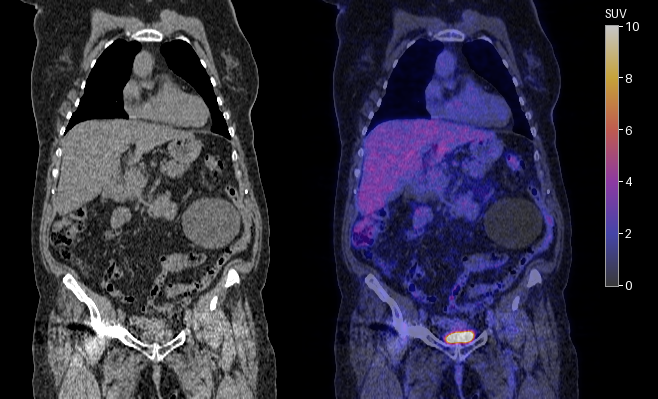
18F-FDG PET/CT, coronal view; left: CT; right: fused PET/CT.
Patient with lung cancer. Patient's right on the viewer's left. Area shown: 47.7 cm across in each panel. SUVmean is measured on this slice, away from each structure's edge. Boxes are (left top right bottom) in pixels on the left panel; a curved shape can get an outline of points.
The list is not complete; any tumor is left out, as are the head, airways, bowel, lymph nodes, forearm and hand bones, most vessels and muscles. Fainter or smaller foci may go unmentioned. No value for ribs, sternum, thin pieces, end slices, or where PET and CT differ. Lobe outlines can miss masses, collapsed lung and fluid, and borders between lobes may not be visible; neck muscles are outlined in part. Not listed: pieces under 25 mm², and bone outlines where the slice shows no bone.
The plane lies in the middle of the trunk.
[{"structure": "urinary bladder", "location": "(137 318 172 342)", "uptake": "peak over SUV 10, where the scale ends"}, {"structure": "liver", "location": "(55 120 188 214)", "uptake": "SUVmean about 3.0"}, {"structure": "right lower lobe", "location": "(65 126 70 132)"}, {"structure": "right middle lobe", "location": "(68 81 127 126)", "uptake": "SUVmean about 0.6"}, {"structure": "left upper lobe", "location": "outline 176,39 185,41 190,45 204,69 216,99 216,108 221,112 227,129 228,134 226,136 211,130 213,122 205,99 193,85 173,72 173,69 168,65 161,47 165,43 171,43", "uptake": "SUVmean about 0.5"}, {"structure": "right upper lobe", "location": "(86 39 139 81)", "uptake": "SUVmean about 0.6"}, {"structure": "pancreas", "location": "(114 172 146 201) and (165 159 188 177)", "uptake": "SUVmean about 2.0"}, {"structure": "stomach", "location": "(168 133 201 164)", "uptake": "SUVmean about 2.0"}, {"structure": "myocardium", "location": "(175 94 209 126)", "uptake": "SUVmean about 1.7"}, {"structure": "right atrium", "location": "(122 79 145 119)", "uptake": "SUVmean about 1.8"}, {"structure": "left ventricle", "location": "(186 101 204 123)", "uptake": "SUVmean about 1.7"}, {"structure": "right ventricle", "location": "(144 77 184 126)", "uptake": "SUVmean about 1.9"}, {"structure": "aorta", "location": "(132 51 151 78)", "uptake": "SUVmean about 2.0"}, {"structure": "left external iliac artery", "location": "(186 307 190 314)"}, {"structure": "right external iliac artery", "location": "(117 307 121 312)"}, {"structure": "left external iliac or femoral vein", "location": "(184 315 190 327)"}, {"structure": "right external iliac vein", "location": "(117 311 125 321)"}, {"structure": "portal and splenic vein", "location": "(119 146 127 153) and (161 165 166 171) and (128 169 134 171) and (126 163 129 166)"}, {"structure": "right gluteus minimus", "location": "(67 292 80 317)", "uptake": "SUVmean about 0.9"}, {"structure": "left iliopsoas", "location": "(192 273 226 347)", "uptake": "SUVmean about 1.1"}, {"structure": "right iliopsoas", "location": "(82 287 115 323)", "uptake": "SUVmean about 0.9"}, {"structure": "left pubic bone", "location": "outline 182,330 185,332 182,344 170,349 158,361 156,347 168,343", "uptake": "SUVmean about 1.3"}, {"structure": "left ilium", "location": "(225 268 238 287)", "uptake": "SUVmean about 1.0"}, {"structure": "left hip bone", "location": "(210 296 216 310)"}, {"structure": "right hip bone", "location": "outline 65,273 72,275 73,280 76,281 83,293 94,303 103,322 106,324 119,324 140,343 152,345 153,359 149,359 139,349 124,344 118,338 107,338 103,344 98,342 95,338 96,332 89,323 91,319 90,309 69,287 65,286 62,280", "uptake": "SUVmean about 1.4"}, {"structure": "sternum", "location": "(134 28 161 40)"}, {"structure": "right ribs", "location": "(105 41 111 48) and (91 60 94 66) and (81 81 84 89) and (74 99 78 106) and (67 112 70 119) and (60 127 64 134) and (56 148 59 154) and (53 169 56 175)"}, {"structure": "left ribs", "location": "(178 37 188 42) and (201 60 205 66) and (210 77 214 85) and (217 97 221 104) and (223 112 228 119) and (228 127 233 136) and (233 150 235 158)"}]
Increased uptake in or close to the urinary bladder lies at (142 330 172 344); peak over SUV 10, where the scale ends.